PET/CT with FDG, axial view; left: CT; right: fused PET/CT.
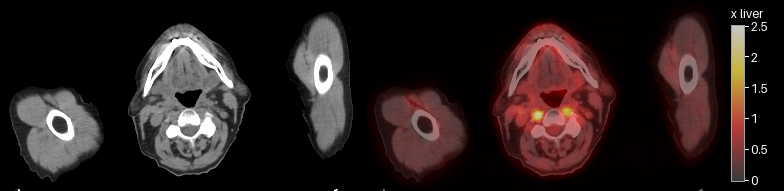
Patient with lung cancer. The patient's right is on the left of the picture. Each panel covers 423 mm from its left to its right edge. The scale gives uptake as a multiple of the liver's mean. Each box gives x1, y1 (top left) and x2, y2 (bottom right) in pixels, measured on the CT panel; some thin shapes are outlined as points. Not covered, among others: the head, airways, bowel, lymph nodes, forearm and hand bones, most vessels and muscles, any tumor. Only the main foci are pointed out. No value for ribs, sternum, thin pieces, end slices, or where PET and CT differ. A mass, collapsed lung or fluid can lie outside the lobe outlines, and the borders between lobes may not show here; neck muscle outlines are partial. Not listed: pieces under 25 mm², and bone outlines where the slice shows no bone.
Level of the middle cervical spine.
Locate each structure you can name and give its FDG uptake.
| Structure | Location | Uptake |
|---|---|---|
| left humerus | x1=315 y1=53 x2=332 y2=91 | mean uptake 0.1 times the liver's |
| right humerus | x1=46 y1=109 x2=73 y2=139 | mean uptake 0.2 times the liver's |
| cervical vertebrae (parts of two levels) | x1=178 y1=109 x2=198 y2=125 and x1=205 y1=112 x2=211 y2=122 and x1=201 y1=120 x2=213 y2=126 and x1=194 y1=125 x2=214 y2=138 and x1=166 y1=125 x2=193 y2=146 | - |
A focus of increased uptake lies at the level of the middle of the neck, right of the midline, next to the spine, at x1=168 y1=110 x2=177 y2=119; peak uptake 2.4 times the liver's mean. There is a focus of increased uptake at the level of the middle of the neck, left of the midline, next to the spine (peak uptake 1.8 times the liver's mean), at x1=197 y1=107 x2=206 y2=115. At the edge of a vertebra, degenerative change or muscle can take up FDG; infection, inflammation or a tumor can look the same.